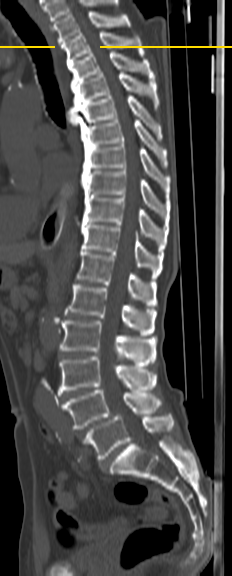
Sagittal CT along the spine; the yellow line, broken over the vertebra, marks the level of the next picture.
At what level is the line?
The line crosses the T3 vertebral body.
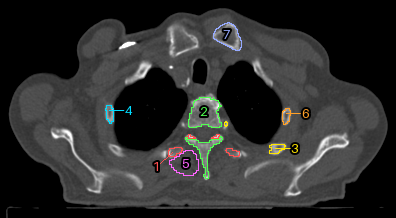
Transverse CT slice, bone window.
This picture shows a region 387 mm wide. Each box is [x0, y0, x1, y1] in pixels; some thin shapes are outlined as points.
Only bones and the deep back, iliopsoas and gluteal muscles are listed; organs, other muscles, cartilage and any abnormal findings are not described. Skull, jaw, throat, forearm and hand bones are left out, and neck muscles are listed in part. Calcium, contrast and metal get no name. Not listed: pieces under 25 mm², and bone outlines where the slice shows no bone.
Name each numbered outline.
1: T4 vertebra
2: T3 vertebra
3: left rib
4: right rib
5: right deep back muscles
6: left rib
7: left clavicle
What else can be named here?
Right clavicle: [167, 24, 198, 57]
Left scapula: outline 333,132 345,132 348,144 328,150 301,176 298,181 300,192 287,195 294,172 287,172 276,157 281,156 293,167 291,157 302,162 314,152 323,136 and [246, 164, 261, 174]
Right scapula: outline 53,127 67,128 72,133 77,154 90,166 107,172 117,164 136,174 141,186 119,170 113,179 104,179 99,192 88,190 93,181 91,173 74,155 65,139 52,136
Left deep back muscles: [211, 150, 236, 175]
Right ribs: [125, 62, 150, 84] and [109, 144, 124, 156] and [159, 150, 166, 156]
Left rib: [253, 59, 272, 86]